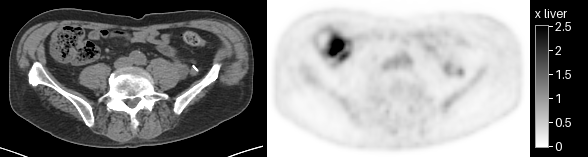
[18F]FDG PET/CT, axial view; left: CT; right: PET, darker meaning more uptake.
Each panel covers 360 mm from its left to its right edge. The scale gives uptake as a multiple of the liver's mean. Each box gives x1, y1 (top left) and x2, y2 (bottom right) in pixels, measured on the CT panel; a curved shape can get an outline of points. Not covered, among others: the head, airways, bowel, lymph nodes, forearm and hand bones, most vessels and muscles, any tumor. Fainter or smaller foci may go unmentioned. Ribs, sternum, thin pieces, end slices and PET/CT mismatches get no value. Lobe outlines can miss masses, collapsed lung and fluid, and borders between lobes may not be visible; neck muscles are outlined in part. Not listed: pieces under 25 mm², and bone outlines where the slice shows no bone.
Pelvic level.
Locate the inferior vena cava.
At x1=120 y1=58 x2=127 y2=63.
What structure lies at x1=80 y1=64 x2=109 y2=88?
Right psoas, mean uptake 0.2 times the liver's.
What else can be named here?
Left common iliac artery: x1=137 y1=55 x2=145 y2=64
Right common iliac artery: x1=131 y1=54 x2=134 y2=60
Right iliacus: x1=67 y1=89 x2=79 y2=95
Right deep back muscles: x1=97 y1=111 x2=130 y2=140; mean uptake 0.4 times the liver's
Aorta: x1=135 y1=52 x2=140 y2=58
Left ilium: outline 215,64 220,65 216,77 177,113 175,111 177,98 199,84; mean uptake 0.6 times the liver's
Right gluteus medius: outline 40,88 49,89 66,99 76,109 78,118 55,106 41,95; mean uptake 0.2 times the liver's
Vertebrae (parts of two levels): x1=99 y1=75 x2=167 y2=116 and x1=134 y1=120 x2=137 y2=126; mean uptake 0.4 times the liver's
Left deep back muscles: x1=140 y1=109 x2=175 y2=136; mean uptake 0.3 times the liver's
Right ilium: outline 36,62 57,86 88,103 92,114 91,125 85,122 74,104 60,92 50,86 30,83 29,73; mean uptake 0.5 times the liver's
Left psoas: x1=149 y1=58 x2=177 y2=87; mean uptake 0.2 times the liver's
There is increased uptake outside the named organs at x1=61 y1=37 x2=77 y2=55 (peak above 2.5 times the liver's mean, the top of the scale).